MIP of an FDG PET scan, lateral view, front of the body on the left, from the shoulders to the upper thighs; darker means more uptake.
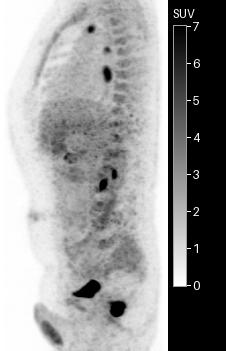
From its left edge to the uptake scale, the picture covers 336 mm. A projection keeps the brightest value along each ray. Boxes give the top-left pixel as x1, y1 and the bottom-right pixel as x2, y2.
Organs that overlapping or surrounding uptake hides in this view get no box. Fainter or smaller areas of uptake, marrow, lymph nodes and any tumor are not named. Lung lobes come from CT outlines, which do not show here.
| Structure | Location | Uptake |
|---|---|---|
| urinary bladder | x1=68 y1=277 x2=102 y2=303 | peak above SUV 7, the top of the scale |
| kidney region | x1=92 y1=142 x2=130 y2=216 | peak above SUV 7, the top of the scale |
A focus of increased uptake lies at the level of the chest, at x1=99 y1=64 x2=112 y2=83; peak above SUV 7, the top of the scale. There is a focus of increased uptake at the level of the chest (peak above SUV 7, the top of the scale), at x1=84 y1=23 x2=95 y2=34. Focal uptake at the level of the chest, at x1=102 y1=46 x2=110 y2=54: peak SUV 5.9 in this picture. There is a focus of increased uptake at the level of the region below the hip bones (peak SUV 5.4 in this picture), at x1=49 y1=331 x2=62 y2=344. There is a focus of increased uptake at the level of the region below the hip bones (peak SUV 5.3 in this picture), at x1=42 y1=322 x2=54 y2=336.
Further increased uptake at x1=105 y1=299 x2=126 y2=323 and x1=96 y1=199 x2=115 y2=223 (brightest of these: peak above SUV 7, the top of the scale) lies outside the named organs, though on this projection it may overlap them. There is also increased uptake at x1=93 y1=172 x2=107 y2=180 on this projection (peak SUV 5.1 in this picture).